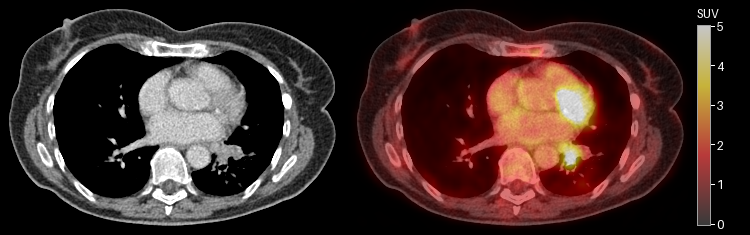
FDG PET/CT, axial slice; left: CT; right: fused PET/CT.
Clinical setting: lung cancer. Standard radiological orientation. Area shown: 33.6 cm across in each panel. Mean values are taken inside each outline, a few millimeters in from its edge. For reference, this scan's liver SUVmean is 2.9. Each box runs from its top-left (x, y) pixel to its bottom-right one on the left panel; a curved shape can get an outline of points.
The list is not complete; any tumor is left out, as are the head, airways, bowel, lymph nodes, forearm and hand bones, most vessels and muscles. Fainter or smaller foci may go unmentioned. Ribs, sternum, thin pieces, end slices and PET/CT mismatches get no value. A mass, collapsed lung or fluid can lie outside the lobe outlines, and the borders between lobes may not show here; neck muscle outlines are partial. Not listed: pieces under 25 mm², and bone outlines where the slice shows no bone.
Chest.
| Structure | Location | Uptake |
|---|---|---|
| left lower lobe | (193, 145) to (273, 196) | SUVmean about 1.0, well below the liver |
| right lower lobe | (56, 120) to (156, 198) | SUVmean about 0.8, well below the liver |
| right middle lobe | (53, 45) to (156, 131) | SUVmean about 0.6, well below the liver |
| left upper lobe | (207, 52) to (283, 150) | SUVmean about 0.7, well below the liver |
| right upper lobe | (139, 54) to (178, 70) | - |
| myocardium | (210, 86) to (244, 119) | over SUV 5, where the scale ends |
| left atrium | (151, 109) to (221, 142) | SUVmean about 2.4, below the liver |
| right atrium | (137, 71) to (167, 114) | SUVmean about 2.4, below the liver |
| right ventricle | (188, 63) to (229, 90) | SUVmean about 2.5, similar to the liver |
| aorta | (168, 78) to (206, 108) and (187, 145) to (210, 168) | SUVmean about 2.4, below the liver |
| left deep back muscles | (174, 200) to (215, 216) | SUVmean about 1.2 |
| right deep back muscles | (133, 200) to (163, 216) | SUVmean about 1.3 |
| left scapula | (273, 156) to (296, 181) | - |
| right scapula | (38, 143) to (51, 165) | - |
| sternum | (153, 42) to (193, 55) | - |
| vertebrae (parts of two levels) | (151, 149) to (187, 184) and (153, 191) to (186, 204) and (165, 206) to (170, 213) | SUVmean about 2.2 |
| right ribs | (65, 54) to (83, 73) and (47, 95) to (53, 111) and (48, 123) to (55, 139) and (56, 149) to (64, 171) and (143, 181) to (152, 193) and (76, 182) to (95, 201) | - |
| left ribs | (268, 68) to (281, 82) and (282, 95) to (290, 108) and (284, 122) to (289, 136) and (271, 149) to (280, 168) and (186, 177) to (195, 192) and (242, 180) to (258, 198) | - |
There is a focus of increased uptake in the chest, left of the midline (peak over SUV 5, where the scale ends), at (216, 147) to (229, 165).